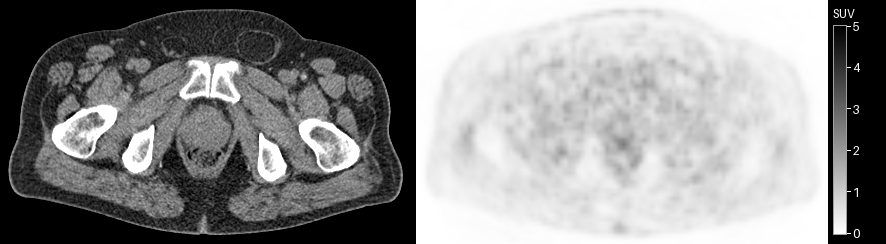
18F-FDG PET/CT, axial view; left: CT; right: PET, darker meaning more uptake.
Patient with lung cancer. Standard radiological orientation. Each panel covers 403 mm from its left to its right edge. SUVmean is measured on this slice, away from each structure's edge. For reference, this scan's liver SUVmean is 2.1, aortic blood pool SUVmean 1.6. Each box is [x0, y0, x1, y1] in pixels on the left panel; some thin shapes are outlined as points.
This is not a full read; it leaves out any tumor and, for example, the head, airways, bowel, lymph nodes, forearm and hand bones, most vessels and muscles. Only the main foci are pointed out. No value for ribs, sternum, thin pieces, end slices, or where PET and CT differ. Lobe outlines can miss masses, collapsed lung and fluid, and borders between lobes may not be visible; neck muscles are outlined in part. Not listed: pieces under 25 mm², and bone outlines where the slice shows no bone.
Pelvis.
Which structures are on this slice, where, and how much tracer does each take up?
[{"structure": "right femoral artery", "location": "[127, 60, 135, 66]"}, {"structure": "left femoral vein", "location": "[279, 70, 289, 80]"}, {"structure": "right femoral vein", "location": "[136, 60, 149, 71]"}, {"structure": "left gluteus maximus", "location": "[232, 167, 374, 219]", "uptake": "SUVmean about 0.6"}, {"structure": "right gluteus maximus", "location": "[42, 155, 180, 216]", "uptake": "SUVmean about 0.6"}, {"structure": "left iliopsoas", "location": "[301, 86, 328, 114]", "uptake": "SUVmean about 0.7"}, {"structure": "right iliopsoas", "location": "[88, 69, 121, 99]", "uptake": "SUVmean about 0.8"}, {"structure": "left ischium", "location": "[258, 134, 286, 180]", "uptake": "SUVmean about 0.8"}, {"structure": "left pubic bone", "location": "[212, 61, 238, 103]", "uptake": "SUVmean about 1.3"}, {"structure": "right ischium", "location": "[122, 126, 154, 173]", "uptake": "SUVmean about 1.1"}, {"structure": "right pubic bone", "location": "[179, 60, 209, 99]", "uptake": "SUVmean about 1.2"}, {"structure": "left femur", "location": "[298, 118, 358, 171]", "uptake": "SUVmean about 0.5"}, {"structure": "right femur", "location": "[52, 104, 117, 157]", "uptake": "SUVmean about 0.5"}]